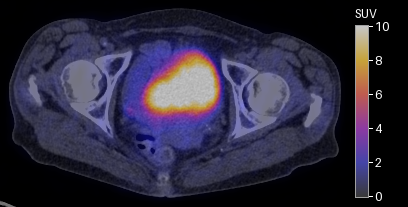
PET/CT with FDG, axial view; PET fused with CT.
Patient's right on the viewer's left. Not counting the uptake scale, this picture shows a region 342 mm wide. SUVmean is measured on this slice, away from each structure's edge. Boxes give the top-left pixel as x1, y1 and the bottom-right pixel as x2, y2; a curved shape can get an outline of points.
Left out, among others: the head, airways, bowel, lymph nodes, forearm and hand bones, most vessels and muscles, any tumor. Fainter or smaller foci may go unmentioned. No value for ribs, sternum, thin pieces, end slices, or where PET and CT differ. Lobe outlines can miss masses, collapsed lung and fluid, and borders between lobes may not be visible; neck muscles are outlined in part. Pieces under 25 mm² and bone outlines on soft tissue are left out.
Pelvic level.
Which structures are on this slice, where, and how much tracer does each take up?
| Structure | Location | Uptake |
|---|---|---|
| bladder | x1=123 y1=49 x2=220 y2=113 | peak above the display maximum of SUV 10 |
| left external iliac or femoral artery | x1=249 y1=47 x2=255 y2=55 | - |
| right external iliac or femoral artery | x1=99 y1=38 x2=106 y2=45 | - |
| left external iliac or femoral vein | x1=236 y1=52 x2=249 y2=61 | - |
| right external iliac or femoral vein | x1=106 y1=42 x2=114 y2=51 | - |
| left gluteus maximus | outline 289,129 316,129 317,137 276,162 199,185 186,182 186,173 193,166 222,158 238,147 | mean SUV 0.6 |
| right gluteus maximus | outline 23,106 48,110 74,122 139,167 142,182 132,182 82,158 47,148 24,115 | mean SUV 0.5 |
| right gluteus medius | x1=23 y1=56 x2=34 y2=86 | - |
| right gluteus minimus | x1=35 y1=59 x2=46 y2=83 | - |
| left iliopsoas muscle | x1=253 y1=47 x2=285 y2=69 | mean SUV 0.8 |
| right iliopsoas muscle | x1=72 y1=30 x2=98 y2=54 | mean SUV 0.7 |
| left pelvic bone around the acetabulum | outline 221,58 255,70 254,78 243,86 240,95 243,105 276,118 271,123 239,137 229,137 236,123 235,98 232,84 221,69 | mean SUV 1.0 |
| right pelvic bone around the acetabulum | outline 130,50 129,63 112,87 106,112 111,129 106,132 91,118 76,111 72,102 95,96 98,99 103,95 107,78 93,65 95,59 | mean SUV 0.9 |
| coccyx or lowest sacrum | x1=160 y1=173 x2=168 y2=180 | - |
| left femur | x1=248 y1=72 x2=289 y2=115 and x1=306 y1=95 x2=320 y2=125 | mean SUV 0.5 |
| right femur | x1=60 y1=60 x2=101 y2=102 and x1=30 y1=78 x2=39 y2=102 | mean SUV 0.4 |
Increased uptake in or close to the bladder lies at x1=142 y1=51 x2=220 y2=116; peak above the display maximum of SUV 10.